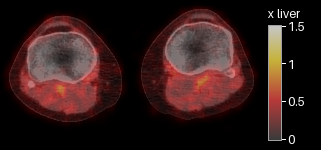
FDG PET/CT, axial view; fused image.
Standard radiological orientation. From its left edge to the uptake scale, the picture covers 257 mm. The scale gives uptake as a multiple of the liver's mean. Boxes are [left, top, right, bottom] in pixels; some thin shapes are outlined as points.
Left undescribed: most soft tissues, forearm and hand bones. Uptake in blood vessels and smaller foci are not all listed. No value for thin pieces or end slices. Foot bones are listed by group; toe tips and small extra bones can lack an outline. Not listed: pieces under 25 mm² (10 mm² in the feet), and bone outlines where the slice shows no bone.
At or near the knees.
Outlined structures:
- Left fibula: [221, 67, 234, 77]
- Right fibula: [28, 80, 35, 86]
- Left tibia: [165, 22, 232, 74]; about 0.1 x liver
- Right tibia: [27, 32, 96, 83]; about 0.1 x liver